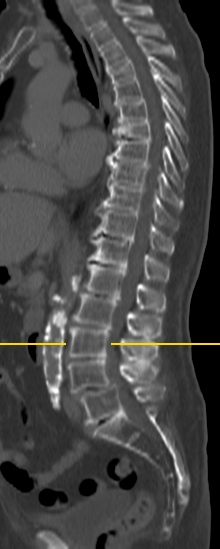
The yellow line on this side view shows where the following axial slice lies.
The line crosses the L3 vertebral body.
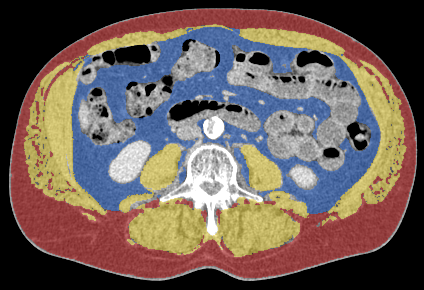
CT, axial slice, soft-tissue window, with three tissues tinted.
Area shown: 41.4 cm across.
Body composition at L3:
Yellow: skeletal muscle, 211 cm²
Red: subcutaneous fat, 236 cm²
Blue: visceral fat, 174 cm²